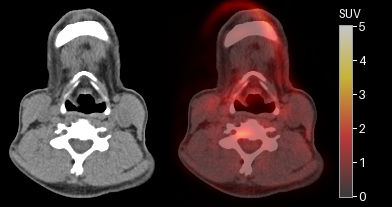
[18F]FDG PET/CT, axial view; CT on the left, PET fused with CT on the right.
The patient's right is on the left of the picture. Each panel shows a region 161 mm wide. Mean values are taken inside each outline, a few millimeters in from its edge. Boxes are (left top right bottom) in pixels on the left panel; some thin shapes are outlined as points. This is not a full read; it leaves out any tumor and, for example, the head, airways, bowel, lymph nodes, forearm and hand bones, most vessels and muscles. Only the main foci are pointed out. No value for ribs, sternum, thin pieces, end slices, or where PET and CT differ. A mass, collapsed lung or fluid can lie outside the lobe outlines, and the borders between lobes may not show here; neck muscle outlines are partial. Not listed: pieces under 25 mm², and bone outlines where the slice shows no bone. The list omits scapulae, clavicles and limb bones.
Level of the middle cervical spine.
| Structure | Location | Uptake |
|---|---|---|
| left paraspinal muscles (part) | (86 160 101 174) | - |
| right paraspinal muscles (part) | (54 163 64 171) | - |
| cervical vertebra | outline 78,122 105,129 96,131 95,136 109,138 106,140 108,147 90,151 80,163 82,171 75,174 70,171 75,164 70,152 63,147 53,147 50,142 67,133 65,128 55,133 58,125 69,128 | mean SUV 1.6 |